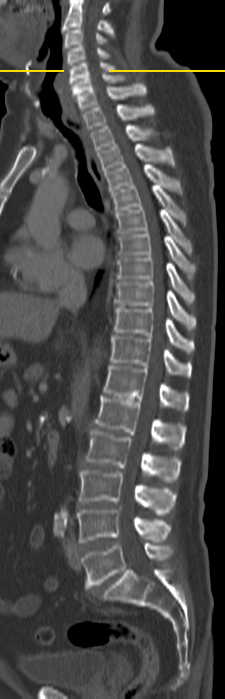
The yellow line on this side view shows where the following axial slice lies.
The slice is at C5.
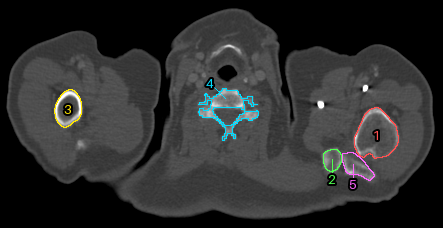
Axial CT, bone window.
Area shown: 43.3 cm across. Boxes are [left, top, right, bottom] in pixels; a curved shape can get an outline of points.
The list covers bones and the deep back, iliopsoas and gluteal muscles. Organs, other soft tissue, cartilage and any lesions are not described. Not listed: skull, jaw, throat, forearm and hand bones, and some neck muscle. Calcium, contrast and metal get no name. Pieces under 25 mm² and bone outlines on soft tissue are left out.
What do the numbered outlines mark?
1: left humerus
2: left clavicle
3: right humerus
4: C5 vertebra
5: left scapula
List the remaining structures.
Right scapula: [77, 141, 84, 148]